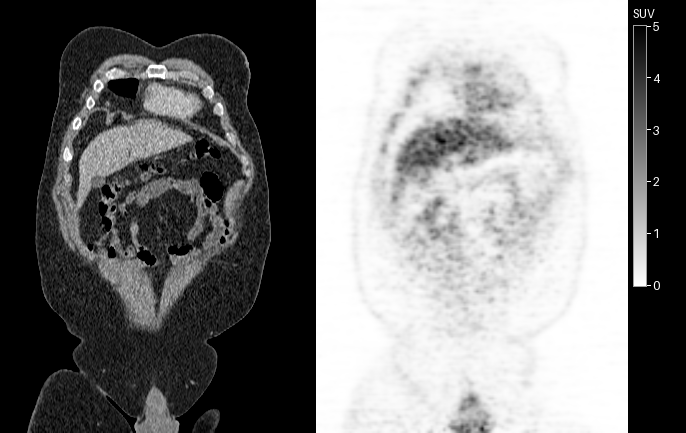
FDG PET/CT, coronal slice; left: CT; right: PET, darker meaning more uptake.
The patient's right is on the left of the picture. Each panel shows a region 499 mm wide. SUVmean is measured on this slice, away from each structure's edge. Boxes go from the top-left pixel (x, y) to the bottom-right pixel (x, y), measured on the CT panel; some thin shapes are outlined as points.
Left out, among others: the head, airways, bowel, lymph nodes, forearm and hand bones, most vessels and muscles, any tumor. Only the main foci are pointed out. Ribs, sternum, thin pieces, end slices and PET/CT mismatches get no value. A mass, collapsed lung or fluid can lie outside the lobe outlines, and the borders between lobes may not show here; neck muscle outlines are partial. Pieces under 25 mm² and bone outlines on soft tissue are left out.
The plane lies in the front part of the trunk.
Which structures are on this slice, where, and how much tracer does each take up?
The gallbladder is at (91, 174) to (105, 186), SUVmean 1.3. Liver outline (140, 120) (153, 120) (161, 126) (182, 131) (189, 135) (191, 140) (183, 141) (170, 149) (153, 155) (135, 158) (127, 162) (119, 170) (112, 171) (107, 175) (94, 173) (90, 178) (90, 188) (81, 205) (77, 207) (79, 159) (84, 148) (104, 129) (134, 126): SUVmean 2.8. The right middle lobe is at (108, 79) to (137, 96). Myocardium: (190, 97) to (199, 110). Right ventricle, (144, 84) to (191, 119), SUVmean 1.8. The sternum is at (147, 64) to (165, 78). Right ribs: (106, 69) to (114, 76) and (94, 81) to (101, 91) and (86, 97) to (93, 108) and (73, 118) to (79, 128) and (63, 146) to (70, 160). Left ribs: (205, 86) to (213, 98) and (218, 103) to (222, 113).